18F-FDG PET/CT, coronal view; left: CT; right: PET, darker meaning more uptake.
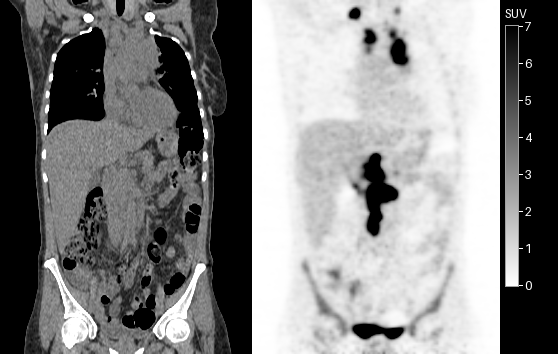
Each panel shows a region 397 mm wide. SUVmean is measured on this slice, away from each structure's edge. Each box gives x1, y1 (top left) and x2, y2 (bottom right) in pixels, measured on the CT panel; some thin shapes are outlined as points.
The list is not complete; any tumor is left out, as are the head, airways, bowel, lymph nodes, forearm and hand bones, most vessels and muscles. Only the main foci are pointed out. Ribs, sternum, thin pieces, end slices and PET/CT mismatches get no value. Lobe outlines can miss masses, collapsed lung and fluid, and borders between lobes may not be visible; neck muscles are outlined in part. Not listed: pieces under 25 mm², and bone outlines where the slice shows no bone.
The plane lies in the middle of the trunk.
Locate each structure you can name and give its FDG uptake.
Structures:
Urinary bladder: x1=103 y1=326 x2=144 y2=338; peak above SUV 7, the top of the scale
Gallbladder: x1=88 y1=174 x2=99 y2=188
Liver: x1=46 y1=120 x2=153 y2=252
Left lower lobe: x1=177 y1=105 x2=202 y2=134; SUVmean 0.3
Right lower lobe: x1=47 y1=101 x2=103 y2=132; SUVmean 0.3
Right middle lobe: x1=50 y1=81 x2=103 y2=108; SUVmean 0.5
Left upper lobe: x1=155 y1=36 x2=196 y2=110; SUVmean 0.5
Right upper lobe: x1=52 y1=28 x2=103 y2=83; SUVmean 0.3
Pancreas: x1=135 y1=150 x2=153 y2=168; SUVmean 1.7
Stomach: x1=155 y1=131 x2=178 y2=156; SUVmean 1.5
Left thyroid lobe: x1=122 y1=0 x2=132 y2=20; SUVmean 1.0
Right thyroid lobe: x1=107 y1=0 x2=115 y2=16
Myocardium: outline 144,86 156,86 172,97 176,107 174,123 164,128 147,128 133,123 130,111 133,112 136,118 146,124 164,124 171,115 171,107 166,97 154,91 142,91; SUVmean 0.9
Right atrium: x1=104 y1=88 x2=128 y2=119; SUVmean 1.4
Left ventricle: x1=130 y1=90 x2=170 y2=123; SUVmean 1.2
Aorta: x1=115 y1=45 x2=154 y2=93 and x1=124 y1=197 x2=135 y2=239; SUVmean 1.6 outside the focus
Right iliac or femoral artery: x1=120 y1=240 x2=127 y2=254 and x1=91 y1=300 x2=95 y2=302
Left iliac or femoral vein: x1=156 y1=305 x2=160 y2=314
Right iliac or femoral vein: x1=91 y1=303 x2=96 y2=312
Inferior vena cava: x1=104 y1=169 x2=120 y2=242 and x1=104 y1=112 x2=118 y2=126
Pulmonary artery: x1=132 y1=64 x2=146 y2=78; SUVmean 1.4
Left gluteus medius: x1=197 y1=283 x2=210 y2=321; SUVmean 0.6
Right gluteus medius: x1=38 y1=281 x2=51 y2=334; SUVmean 0.6
Left gluteus minimus: x1=191 y1=283 x2=203 y2=325; SUVmean 0.7
Right gluteus minimus: x1=52 y1=275 x2=61 y2=321; SUVmean 0.7
Left iliopsoas: outline 189,277 190,284 178,301 166,310 161,310 158,306 158,290 162,290 163,296 169,296 and x1=179 y1=337 x2=192 y2=353; SUVmean 0.8
Right iliopsoas: x1=63 y1=277 x2=96 y2=310 and x1=69 y1=350 x2=76 y2=353; SUVmean 0.9
Left hip bone: outline 197,264 204,264 204,269 199,273 195,281 185,316 173,317 166,329 166,326 164,326 162,338 158,338 152,331 155,324 168,309 179,301 188,289 and x1=134 y1=347 x2=143 y2=353; SUVmean 2.8
Right hip bone: outline 49,258 54,258 59,276 72,299 80,305 83,311 86,311 94,322 96,334 93,338 88,336 88,332 81,321 64,317 65,307 57,279 54,273 44,265 44,262 and x1=109 y1=348 x2=117 y2=353; SUVmean 2.9
Left clavicle: x1=145 y1=13 x2=153 y2=21
Right clavicle: x1=84 y1=13 x2=92 y2=21
Left femur: x1=166 y1=318 x2=189 y2=342; SUVmean 1.1
Right femur: x1=61 y1=318 x2=87 y2=349; SUVmean 1.4
Right ribs: x1=80 y1=28 x2=90 y2=35 and x1=62 y1=39 x2=68 y2=44 and x1=52 y1=52 x2=56 y2=61 and x1=49 y1=73 x2=52 y2=80 and x1=46 y1=90 x2=48 y2=96 and x1=45 y1=105 x2=48 y2=111 and x1=44 y1=124 x2=47 y2=134 and x1=41 y1=150 x2=44 y2=158 and x1=43 y1=172 x2=46 y2=181
Left ribs: x1=149 y1=28 x2=160 y2=35 and x1=172 y1=37 x2=178 y2=42 and x1=185 y1=52 x2=190 y2=59 and x1=191 y1=71 x2=195 y2=78 and x1=197 y1=90 x2=200 y2=98 and x1=199 y1=109 x2=203 y2=117 and x1=203 y1=129 x2=207 y2=138 and x1=203 y1=152 x2=206 y2=160 and x1=202 y1=172 x2=204 y2=181
There is a focus of increased uptake in the lower neck or upper chest, right of the midline, next to the right thyroid lobe (peak above SUV 7, the top of the scale), at x1=96 y1=6 x2=109 y2=20. An area of increased uptake lies at the edge of the aorta, covering x1=134 y1=26 x2=157 y2=68; peak above SUV 7, the top of the scale. There is a focus of increased uptake in the chest, near the midline, next to the aorta (peak above SUV 7, the top of the scale), at x1=110 y1=28 x2=125 y2=53. A focus of increased uptake lies in the lower neck, left of the midline, next to the left clavicle, at x1=142 y1=7 x2=147 y2=14; peak SUV 4.0 in this picture.
There is increased uptake at x1=101 y1=154 x2=145 y2=235 (peak above SUV 7, the top of the scale).